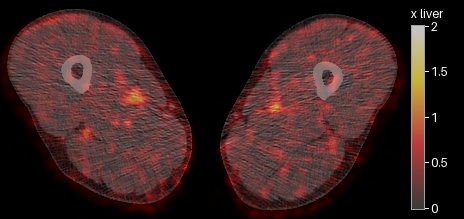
FDG PET/CT, axial view; PET fused with CT.
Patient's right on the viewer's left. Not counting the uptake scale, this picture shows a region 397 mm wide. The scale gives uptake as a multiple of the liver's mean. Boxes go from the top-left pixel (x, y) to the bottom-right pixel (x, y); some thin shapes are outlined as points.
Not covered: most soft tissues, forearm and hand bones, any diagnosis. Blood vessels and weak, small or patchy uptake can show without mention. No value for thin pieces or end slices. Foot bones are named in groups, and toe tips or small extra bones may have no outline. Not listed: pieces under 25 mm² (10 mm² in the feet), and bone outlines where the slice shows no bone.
The slice passes through the thighs.
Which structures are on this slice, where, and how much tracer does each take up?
Structures:
Left femur: (312, 61) to (343, 99); mean uptake 0.2 times the liver's
Right femur: (61, 54) to (92, 93); mean uptake 0.2 times the liver's